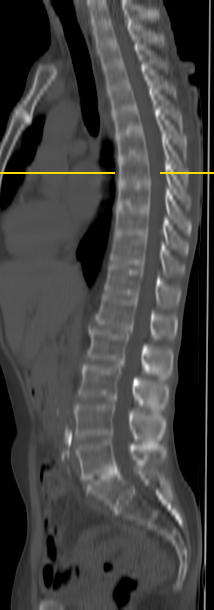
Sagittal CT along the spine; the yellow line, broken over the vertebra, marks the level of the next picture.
The line runs through the body of T8.
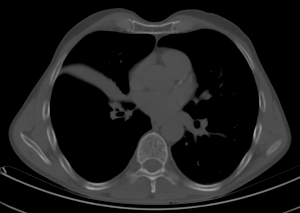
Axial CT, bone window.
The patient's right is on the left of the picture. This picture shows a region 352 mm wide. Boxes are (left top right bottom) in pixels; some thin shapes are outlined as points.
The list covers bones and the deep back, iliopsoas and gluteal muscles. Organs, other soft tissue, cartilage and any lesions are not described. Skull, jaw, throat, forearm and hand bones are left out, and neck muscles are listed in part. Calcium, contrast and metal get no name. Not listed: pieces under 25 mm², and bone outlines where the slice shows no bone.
Structures:
Part of T7: (151 180 154 191)
T8 vertebra: (128 133 177 183)
Left 4th rib: (237 44 254 70)
Left 5th rib: (259 92 265 110)
Left 6th rib: (253 125 261 143)
Left 7th rib: (236 153 251 175)
Left 8th rib: (185 182 219 190)
Right 4th rib: (50 55 64 84)
Right 5th rib: (42 102 49 119)
Right 6th rib: (47 128 55 149)
Right 7th rib: (59 156 74 177)
Right 8th rib: (86 182 109 189)
Sternum: (132 20 172 34)
Left scapula: (268 141 279 153)
Right scapula: (21 134 49 163)
Left deep back muscles: (157 180 185 196)
Right deep back muscles: (116 178 149 196)